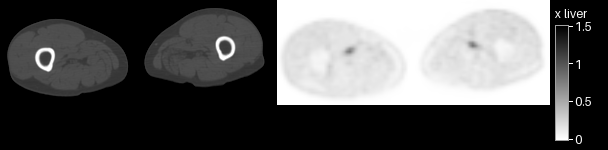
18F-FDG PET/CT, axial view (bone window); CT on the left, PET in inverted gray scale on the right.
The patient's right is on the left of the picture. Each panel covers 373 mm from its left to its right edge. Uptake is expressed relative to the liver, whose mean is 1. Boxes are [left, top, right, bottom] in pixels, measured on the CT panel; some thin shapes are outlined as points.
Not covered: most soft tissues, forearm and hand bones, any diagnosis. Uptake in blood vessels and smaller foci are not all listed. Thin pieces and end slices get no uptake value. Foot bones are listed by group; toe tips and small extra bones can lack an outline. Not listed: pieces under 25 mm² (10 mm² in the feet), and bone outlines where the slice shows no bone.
Thigh level.
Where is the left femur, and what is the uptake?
At [215, 35, 235, 61]; about 0.1 x liver.
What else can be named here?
Right femur: [35, 46, 54, 72]; about 0.1 x liver